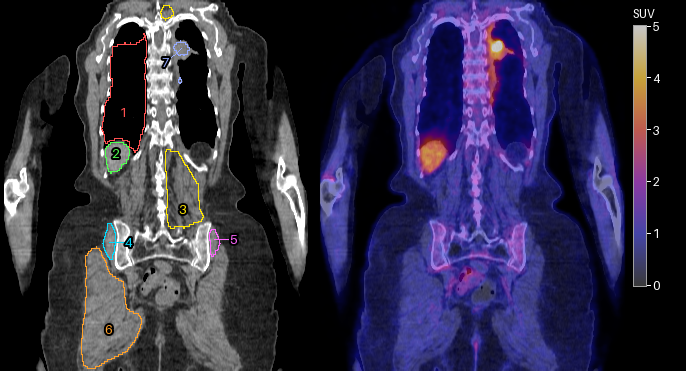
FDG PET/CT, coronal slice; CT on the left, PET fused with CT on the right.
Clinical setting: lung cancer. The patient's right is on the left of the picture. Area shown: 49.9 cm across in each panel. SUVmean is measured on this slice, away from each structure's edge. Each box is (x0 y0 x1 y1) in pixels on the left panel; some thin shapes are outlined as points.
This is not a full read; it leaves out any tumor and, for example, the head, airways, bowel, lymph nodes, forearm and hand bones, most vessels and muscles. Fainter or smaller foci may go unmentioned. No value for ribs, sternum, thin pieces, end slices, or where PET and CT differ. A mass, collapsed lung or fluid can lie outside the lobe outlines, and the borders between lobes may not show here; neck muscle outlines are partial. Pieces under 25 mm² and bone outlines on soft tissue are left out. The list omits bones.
The plane lies in the back part of the trunk.
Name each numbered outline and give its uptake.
1: lower lobe of the right lung, mean SUV 0.8
2: liver, mean SUV 3.4
3: left paraspinal muscles, mean SUV 1.0
4: right gluteus medius, mean SUV 0.7
5: left gluteus medius, mean SUV 0.7
6: right gluteus maximus, mean SUV 0.9
7: aorta, overlapped by the focus
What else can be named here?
Lower lobe of the left lung: (176 51 217 147); mean SUV 0.8
Upper lobe of the left lung: (175 19 206 57); mean SUV 1.1
Upper lobe of the right lung: (113 21 143 45); mean SUV 0.6
Right paraspinal muscles: (122 149 156 229) and (140 5 154 22); mean SUV 1.0
Left gluteus maximus: (178 248 237 370); mean SUV 0.8
There is a focus of increased uptake in the aorta (peak above the display maximum of SUV 5), at (175 40 185 50).